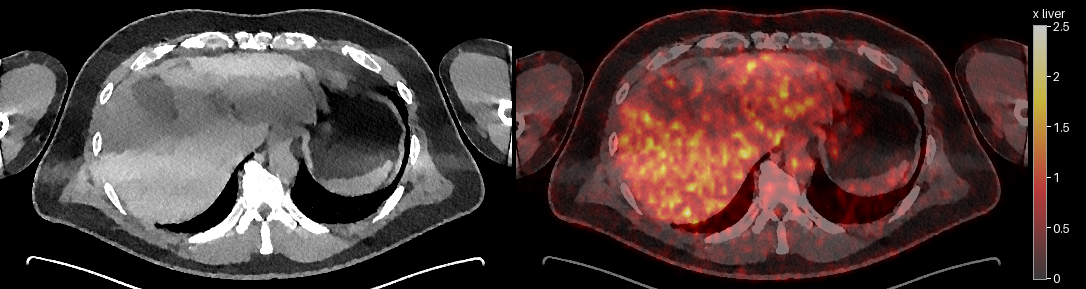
PET/CT with FDG, axial view; left: CT; right: fused PET/CT.
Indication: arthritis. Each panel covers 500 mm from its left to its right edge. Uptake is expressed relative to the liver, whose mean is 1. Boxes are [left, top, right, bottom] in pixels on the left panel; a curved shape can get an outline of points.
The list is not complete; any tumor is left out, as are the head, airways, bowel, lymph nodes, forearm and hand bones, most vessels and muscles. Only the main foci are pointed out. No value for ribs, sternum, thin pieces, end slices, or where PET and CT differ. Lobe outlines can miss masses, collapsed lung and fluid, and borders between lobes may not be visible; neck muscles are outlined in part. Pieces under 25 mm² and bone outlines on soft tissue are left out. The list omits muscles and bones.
Level of the lung bases and upper abdomen.
Structures:
- Gallbladder: [132, 77, 177, 120]; mean uptake 0.5 times the liver's
- Liver: [103, 52, 309, 223]; here 1.0 times the whole liver's mean
- Left lower lobe: outline 408,133 409,133 409,137 410,138 409,155 407,156 407,162 406,165 404,166 403,172 401,173 400,178 398,179 397,186 393,190 392,194 386,200 382,201 380,205 378,206 378,208 375,210 375,212 373,212 372,214 368,215 367,217 361,218 360,220 348,221 347,223 321,223 320,221 313,220 312,218 308,217 307,215 305,215 299,209 299,207 296,205 296,202 293,200 292,189 293,186 295,185 296,176 298,175 299,166 301,164 303,166 304,171 307,173 307,177 311,179 314,182 315,185 322,192 326,192 328,195 334,196 335,198 358,199 359,198 364,198 365,196 375,195 376,193 383,192 384,190 389,189 393,185 394,181 399,177 399,175 402,172 402,169 404,168 405,156 407,155 407,138 408,137 and [402, 110, 407, 120]; mean uptake 0.3 times the liver's
- Right lower lobe: outline 241,163 234,203 225,217 211,228 198,232 166,228 167,225 185,224 211,209; mean uptake 0.4 times the liver's
- Left upper lobe: [393, 95, 406, 109]
- Spleen: [321, 159, 393, 197]
- Stomach: outline 298,63 311,67 334,106 335,134 329,143 322,140 319,132 321,113 313,102 310,84 299,71
- Aorta: [269, 149, 297, 177]; mean uptake 0.9 times the liver's
- Inferior vena cava: [244, 138, 261, 151]
- Portal and splenic vein: [224, 106, 231, 115]